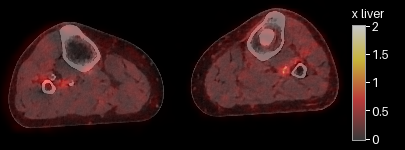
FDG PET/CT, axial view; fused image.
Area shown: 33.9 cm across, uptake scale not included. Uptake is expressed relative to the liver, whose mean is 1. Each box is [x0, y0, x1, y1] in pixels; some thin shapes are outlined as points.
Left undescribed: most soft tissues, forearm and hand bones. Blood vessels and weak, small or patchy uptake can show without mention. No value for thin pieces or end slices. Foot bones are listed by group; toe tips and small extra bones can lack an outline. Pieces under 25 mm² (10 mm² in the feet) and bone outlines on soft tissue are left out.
The slice passes through the lower legs.
[{"structure": "left fibula", "location": "[292, 63, 306, 77]"}, {"structure": "right fibula", "location": "[42, 78, 54, 93]"}, {"structure": "left tibia", "location": "[247, 11, 285, 61]", "uptake": "mean uptake 0.2 times the liver's"}, {"structure": "right tibia", "location": "[60, 23, 99, 71]", "uptake": "mean uptake 0.1 times the liver's"}]